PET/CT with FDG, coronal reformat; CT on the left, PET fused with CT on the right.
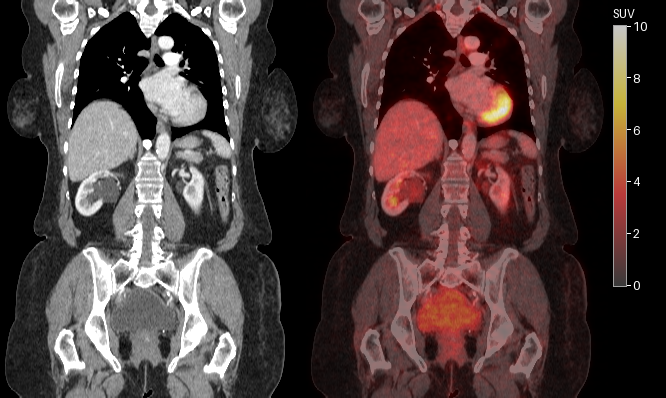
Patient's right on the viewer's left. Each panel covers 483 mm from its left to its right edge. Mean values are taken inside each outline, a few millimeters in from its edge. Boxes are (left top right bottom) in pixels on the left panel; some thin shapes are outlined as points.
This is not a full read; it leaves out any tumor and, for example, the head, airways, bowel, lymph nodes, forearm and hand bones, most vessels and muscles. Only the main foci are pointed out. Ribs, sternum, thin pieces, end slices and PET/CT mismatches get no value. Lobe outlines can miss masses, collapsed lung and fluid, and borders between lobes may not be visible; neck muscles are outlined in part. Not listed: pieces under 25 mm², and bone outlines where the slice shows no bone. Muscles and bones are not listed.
The plane lies in the middle of the trunk.
[{"structure": "left adrenal", "location": "(175 152 181 157)"}, {"structure": "right adrenal", "location": "(125 148 135 160)"}, {"structure": "bladder", "location": "(112 293 173 329)", "uptake": "SUV up to 5.1 here"}, {"structure": "left kidney", "location": "(183 167 203 211)", "uptake": "mean SUV 2.8"}, {"structure": "right kidney", "location": "(75 171 109 215)", "uptake": "mean SUV 3.3"}, {"structure": "liver", "location": "(68 101 137 181)", "uptake": "mean SUV 3.0"}, {"structure": "lower lobe of the left lung", "location": "outline 208,107 215,107 222,111 229,140 217,130 209,129 189,130 172,140 171,128 177,128 178,130 179,128 188,128 198,124 204,119", "uptake": "mean SUV 0.4"}, {"structure": "lower lobe of the right lung", "location": "outline 120,71 122,74 119,77 119,82 124,84 137,81 137,87 142,94 143,102 151,115 156,118 154,134 151,138 141,138 132,116 128,114 119,102 111,98 94,98 77,113 73,121 77,84 83,81 92,81 93,79 108,79 and (125 68 131 72)", "uptake": "mean SUV 0.8"}, {"structure": "upper lobe of the left lung", "location": "(155 15 222 110)", "uptake": "mean SUV 0.7"}, {"structure": "upper lobe of the right lung", "location": "(78 13 149 82)", "uptake": "mean SUV 0.6"}, {"structure": "pancreas", "location": "(182 152 203 162)", "uptake": "mean SUV 2.3"}, {"structure": "spleen", "location": "(202 131 229 159)", "uptake": "mean SUV 1.9"}, {"structure": "stomach with its contents", "location": "(175 137 198 147)", "uptake": "mean SUV 2.3"}, {"structure": "heart muscle", "location": "outline 187,86 195,86 203,94 207,103 206,112 200,121 192,125 177,125 172,121 173,116 188,118 197,112 197,107 199,106 193,94 186,91 185,88", "uptake": "mean SUV 5.5"}, {"structure": "left atrium", "location": "(142 73 184 115)", "uptake": "mean SUV 2.4"}, {"structure": "left ventricle", "location": "(175 90 198 117)", "uptake": "mean SUV 5.5"}, {"structure": "aorta", "location": "(155 133 170 159) and (158 38 172 48)", "uptake": "mean SUV 2.3"}, {"structure": "portal or splenic vein", "location": "(183 150 191 153)"}, {"structure": "pulmonary artery", "location": "(164 53 178 67)", "uptake": "mean SUV 2.3"}]
On PET there is increased uptake at (125 304 163 328), (144 293 155 299) and (152 308 162 313), in or next to the bladder (brightest of these: SUV up to 5.1 here). On PET there is increased uptake at (83 195 90 206) and (90 180 94 187), in or next to the right kidney (brightest of these: SUV up to 5.7 here).